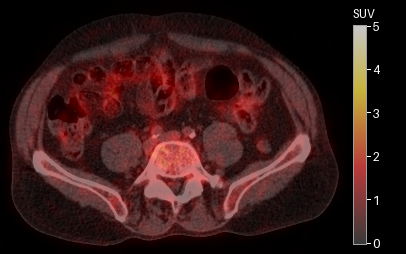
FDG PET/CT, axial slice; fused image.
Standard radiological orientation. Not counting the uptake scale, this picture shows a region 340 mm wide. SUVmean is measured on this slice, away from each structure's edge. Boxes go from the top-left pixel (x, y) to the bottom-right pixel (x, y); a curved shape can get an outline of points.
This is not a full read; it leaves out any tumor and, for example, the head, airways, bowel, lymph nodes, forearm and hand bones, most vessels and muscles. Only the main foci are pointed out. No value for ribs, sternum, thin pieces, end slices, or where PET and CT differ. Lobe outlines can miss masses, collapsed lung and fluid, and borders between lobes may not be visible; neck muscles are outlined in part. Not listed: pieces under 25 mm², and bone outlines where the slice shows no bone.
Lower abdomen, at the iliac crests.
Anatomy and uptake:
Left iliac artery: (183, 126) to (196, 137)
Right iliac artery: (151, 126) to (162, 137)
Left common iliac vein: (161, 130) to (180, 140)
Right common iliac vein: (143, 138) to (154, 151)
Left deep back muscles: (181, 198) to (219, 230); SUVmean 0.6
Right deep back muscles: (132, 197) to (171, 233); SUVmean 0.6
Left gluteus medius: (241, 163) to (300, 206); SUVmean 0.6
Right gluteus medius: outline (46, 177) (97, 195) (107, 204) (108, 213) (100, 213) (91, 206) (69, 199) (46, 183); SUVmean 0.6
Left psoas: (203, 123) to (240, 163); SUVmean 0.6
Left iliacus: (238, 161) to (267, 176)
Right psoas: (103, 134) to (140, 169); SUVmean 0.6
Right iliacus: (72, 169) to (102, 180)
Left ilium: outline (300, 132) (307, 134) (310, 143) (305, 159) (292, 162) (252, 183) (237, 201) (236, 211) (226, 219) (223, 204) (231, 184) (277, 160); SUVmean 1.0
Right ilium: outline (38, 149) (69, 174) (116, 190) (127, 207) (125, 220) (118, 220) (111, 206) (90, 189) (37, 171) (32, 154); SUVmean 1.0
Vertebra: (135, 141) to (216, 185) and outline (155, 181) (162, 183) (175, 197) (182, 197) (189, 183) (199, 194) (187, 202) (181, 202) (177, 211) (174, 211) (170, 200) (148, 196); SUVmean 1.7